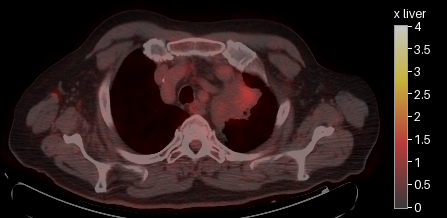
18F-FDG PET/CT, transverse slice; PET fused with CT.
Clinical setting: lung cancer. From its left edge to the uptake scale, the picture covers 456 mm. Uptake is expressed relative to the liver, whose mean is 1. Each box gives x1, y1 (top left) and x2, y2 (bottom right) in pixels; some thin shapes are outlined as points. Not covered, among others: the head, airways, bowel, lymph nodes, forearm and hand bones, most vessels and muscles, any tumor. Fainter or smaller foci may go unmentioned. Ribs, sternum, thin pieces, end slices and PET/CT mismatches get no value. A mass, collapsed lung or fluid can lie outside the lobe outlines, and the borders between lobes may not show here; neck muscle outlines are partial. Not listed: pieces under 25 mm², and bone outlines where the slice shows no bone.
Thoracic level.
Left upper lobe, x1=225 y1=88 x2=275 y2=151 and x1=252 y1=79 x2=262 y2=87, mean uptake 0.3 times the liver's. The right upper lobe is at x1=111 y1=51 x2=187 y2=153, mean uptake 0.2 times the liver's. Aorta, x1=212 y1=89 x2=245 y2=125, mean uptake 0.6 times the liver's. Left deep back muscles x1=200 y1=157 x2=226 y2=176: mean uptake 0.3 times the liver's. Right deep back muscles, x1=166 y1=157 x2=191 y2=179, mean uptake 0.3 times the liver's. Left scapula, outline 321,125 330,125 333,131 316,141 305,159 308,176 300,179 298,163 293,157 281,156 276,159 274,155 288,151 289,148 303,148 310,141 314,129, mean uptake 0.3 times the liver's. Right scapula: outline 75,133 80,135 87,154 95,160 135,165 146,171 146,175 114,163 105,171 105,189 96,190 99,174 95,165 75,143 68,143 64,139 64,135. The sternum is at x1=167 y1=38 x2=224 y2=56. Vertebrae (parts of two levels) at x1=180 y1=115 x2=210 y2=135 and x1=168 y1=136 x2=223 y2=162. Right ribs at x1=143 y1=48 x2=158 y2=61 and x1=99 y1=82 x2=112 y2=127 and outline 177,131 180,132 179,144 160,160 136,162 125,157 122,152 138,156 158,153 173,140. Left ribs at outline 245,47 255,54 267,79 267,87 257,79 255,73 240,70 235,65 and x1=276 y1=102 x2=288 y2=126 and outline 210,132 213,132 216,139 229,150 245,155 254,154 253,157 247,160 231,160 225,157 211,144.